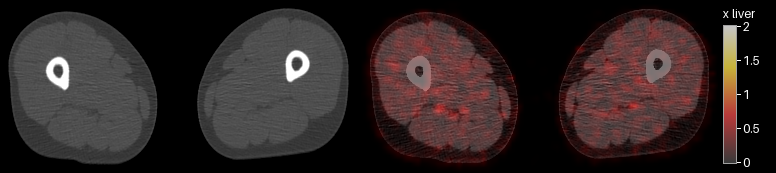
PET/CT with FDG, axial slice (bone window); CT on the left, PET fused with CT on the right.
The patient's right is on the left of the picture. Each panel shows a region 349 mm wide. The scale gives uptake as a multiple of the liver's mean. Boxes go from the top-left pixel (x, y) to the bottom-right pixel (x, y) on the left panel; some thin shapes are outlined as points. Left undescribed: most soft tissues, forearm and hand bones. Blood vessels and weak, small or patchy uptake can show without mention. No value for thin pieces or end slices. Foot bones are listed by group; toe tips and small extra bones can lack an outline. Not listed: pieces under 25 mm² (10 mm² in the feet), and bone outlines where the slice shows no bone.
Thigh level.
Left femur, (285, 49) to (310, 82), mean uptake 0.1 times the liver's. The right femur is at (45, 55) to (69, 90), mean uptake 0.1 times the liver's.